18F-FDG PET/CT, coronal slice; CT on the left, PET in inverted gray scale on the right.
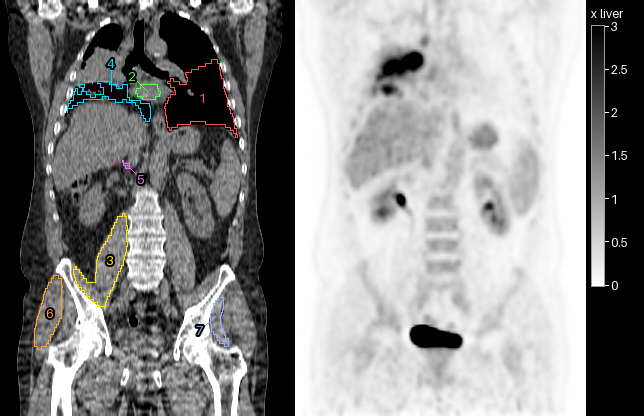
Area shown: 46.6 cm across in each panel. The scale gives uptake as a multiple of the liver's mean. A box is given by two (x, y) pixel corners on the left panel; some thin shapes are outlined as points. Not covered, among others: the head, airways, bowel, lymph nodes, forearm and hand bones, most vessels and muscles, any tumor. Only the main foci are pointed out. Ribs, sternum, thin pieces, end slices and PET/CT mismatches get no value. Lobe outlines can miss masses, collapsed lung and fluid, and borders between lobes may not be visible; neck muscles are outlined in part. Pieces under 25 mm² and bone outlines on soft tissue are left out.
The plane lies in the middle of the trunk.
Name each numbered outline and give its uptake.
1: left lower lobe, mean uptake 0.2 times the liver's
2: left atrium
3: right iliopsoas, mean uptake 0.3 times the liver's
4: right lower lobe
5: right adrenal gland
6: right gluteus medius, mean uptake 0.3 times the liver's
7: left gluteus minimus, mean uptake 0.3 times the liver's
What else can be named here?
Left adrenal gland: (172, 160)-(179, 171)
Urinary bladder: (116, 328)-(163, 346); peak above 3 times the liver's mean, the top of the scale
Left kidney: (177, 172)-(213, 237); mean uptake 1.1 times the liver's
Right kidney: (79, 181)-(104, 227) and (108, 172)-(118, 180); mean uptake 1.4 times the liver's
Liver: (53, 103)-(134, 190) and (141, 134)-(144, 143); mean uptake on this slice 1.1 times the whole liver's mean
Right middle lobe: (77, 63)-(94, 87) and (97, 75)-(110, 80)
Left upper lobe: (160, 13)-(216, 71) and (174, 78)-(177, 80); mean uptake 0.2 times the liver's
Right upper lobe: (84, 25)-(122, 58); mean uptake 0.4 times the liver's
Pancreas: (187, 160)-(206, 174); mean uptake 0.5 times the liver's
Spleen: (210, 141)-(240, 215); mean uptake 0.8 times the liver's
Stomach: (167, 125)-(200, 152); mean uptake 1.2 times the liver's
Aorta: (150, 141)-(167, 184) and (147, 38)-(167, 55); mean uptake 0.8 times the liver's
Left external iliac artery: (173, 310)-(176, 315)
Right external iliac artery: (111, 303)-(116, 312)
Left iliac vein: (161, 282)-(172, 315); mean uptake 0.9 times the liver's
Right iliac vein: (118, 282)-(128, 312)
Inferior vena cava: (128, 116)-(143, 165)
Pulmonary artery: (158, 63)-(183, 77); mean uptake 0.7 times the liver's
Left gluteus medius: (224, 282)-(252, 343); mean uptake 0.3 times the liver's
Right gluteus minimus: (54, 288)-(76, 340); mean uptake 0.4 times the liver's
Left iliopsoas: outline (166, 203) (172, 206) (192, 256) (193, 290) (195, 291) (199, 287) (206, 275) (210, 275) (211, 272) (215, 272) (217, 275) (215, 287) (209, 290) (206, 296) (196, 303) (196, 306) (191, 306) (190, 309) (185, 309) (183, 306) (169, 271) (166, 249) (167, 231) (163, 224) (163, 219) (166, 215); mean uptake 0.3 times the liver's
Left ilium and acetabulum: outline (221, 266) (228, 266) (234, 277) (233, 281) (229, 281) (220, 291) (213, 303) (207, 322) (208, 334) (206, 337) (192, 337) (187, 343) (181, 343) (178, 359) (174, 359) (174, 347) (185, 313) (191, 307) (196, 307) (197, 303) (204, 300) (207, 294) (216, 287); mean uptake 0.6 times the liver's
Left inferior pubic (ischiopubic) ramus: (153, 369)-(161, 387)
Right ilium and acetabulum: outline (61, 260) (69, 260) (73, 281) (79, 290) (89, 300) (93, 300) (101, 310) (109, 338) (109, 356) (106, 356) (104, 343) (97, 340) (93, 334) (84, 334) (79, 327) (76, 327) (78, 313) (73, 294) (67, 287) (62, 275) (56, 271) (56, 266) (59, 265); mean uptake 0.7 times the liver's
Right inferior pubic (ischiopubic) ramus: (120, 369)-(128, 384)
Sacrum: (133, 282)-(157, 287)
Left clavicle: (191, 0)-(199, 5)
Right clavicle: (89, 0)-(96, 8)
Left femur: (183, 335)-(245, 415); mean uptake 0.4 times the liver's
Right femur: (48, 328)-(102, 415); mean uptake 0.5 times the liver's
Left humerus: (230, 0)-(252, 15); mean uptake 0.4 times the liver's
Right humerus: (38, 0)-(61, 18); mean uptake 0.4 times the liver's
Vertebrae (parts of five levels): (139, 0)-(151, 8) and (133, 191)-(159, 212) and (128, 216)-(164, 234) and (128, 238)-(164, 255) and (127, 260)-(164, 277); mean uptake 1.0 times the liver's
Right ribs: (100, 19)-(109, 27) and (86, 31)-(93, 40) and (78, 53)-(82, 58) and (70, 72)-(74, 80) and (67, 88)-(72, 99) and (60, 106)-(66, 115) and (54, 122)-(59, 133) and (48, 144)-(52, 152) and (47, 166)-(50, 171) and (50, 191)-(53, 196) and (54, 213)-(57, 218)
Left ribs: (180, 13)-(188, 18) and (201, 28)-(209, 33) and (213, 47)-(217, 52) and (220, 63)-(225, 71) and (224, 81)-(229, 90) and (228, 100)-(234, 108) and (235, 119)-(239, 127) and (240, 138)-(243, 149) and (242, 166)-(245, 174) and (240, 194)-(243, 199) and (233, 219)-(236, 224)
Increased uptake in or close to the left kidney lies at (190, 203)-(197, 209); peak uptake 2.8 times the liver's mean. Increased uptake in or close to the right kidney lies at (84, 210)-(89, 215) and (100, 194)-(110, 205); highest among them: peak above 3 times the liver's mean, the top of the scale.
An area of increased uptake lies in the chest, right of the midline, next to the right lower lobe and the right upper lobe, covering (77, 50)-(129, 96); peak above 3 times the liver's mean, the top of the scale. Focal uptake in the chest, right of the midline, at (126, 38)-(132, 46): peak uptake 1.7 times the liver's mean.